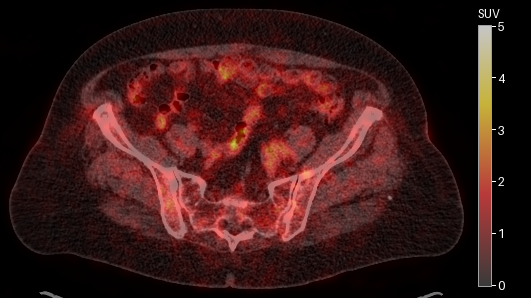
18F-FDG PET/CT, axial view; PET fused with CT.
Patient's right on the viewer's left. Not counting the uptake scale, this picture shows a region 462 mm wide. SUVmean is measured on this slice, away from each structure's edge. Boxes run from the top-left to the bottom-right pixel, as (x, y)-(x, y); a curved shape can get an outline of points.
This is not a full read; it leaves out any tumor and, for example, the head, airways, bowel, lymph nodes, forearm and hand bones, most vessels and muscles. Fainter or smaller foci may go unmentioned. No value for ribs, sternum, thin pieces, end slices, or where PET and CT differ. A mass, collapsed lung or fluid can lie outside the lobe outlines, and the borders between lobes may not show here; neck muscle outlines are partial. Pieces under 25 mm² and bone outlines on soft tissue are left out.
The slice passes through the pelvis.
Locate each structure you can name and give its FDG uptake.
Left iliac artery at (272, 142)-(283, 154). Right iliac artery at (198, 141)-(205, 148). The left iliac vein is at (269, 153)-(283, 164). Right iliac vein at (201, 143)-(213, 157). Left paraspinal muscles at (244, 239)-(265, 251). Right paraspinal muscles (197, 233)-(226, 249): mean SUV 0.7. The left gluteus maximus is at (301, 201)-(380, 241), mean SUV 0.6. The right gluteus maximus is at (100, 198)-(160, 237), mean SUV 0.6. Left gluteus medius, (314, 130)-(399, 209), mean SUV 0.9. Right gluteus medius (86, 136)-(157, 206): mean SUV 0.9. The left gluteus minimus is at (355, 125)-(374, 155). Left iliopsoas muscle (284, 109)-(362, 168): mean SUV 1.0. Right iliopsoas muscle (121, 122)-(197, 164): mean SUV 1.0. Left iliac bone outline (366, 107) (380, 110) (379, 120) (371, 122) (353, 154) (323, 173) (309, 205) (305, 225) (293, 237) (283, 240) (286, 215) (298, 180) (295, 176) (314, 169) (336, 153) (357, 128): mean SUV 1.4. Right iliac bone, outline (104, 102) (111, 104) (112, 114) (135, 149) (158, 164) (177, 170) (174, 175) (177, 201) (186, 229) (182, 237) (170, 234) (164, 226) (157, 184) (147, 165) (115, 146) (101, 131) (93, 113), mean SUV 1.5. The sacrum is at (175, 172)-(294, 251), mean SUV 1.3.